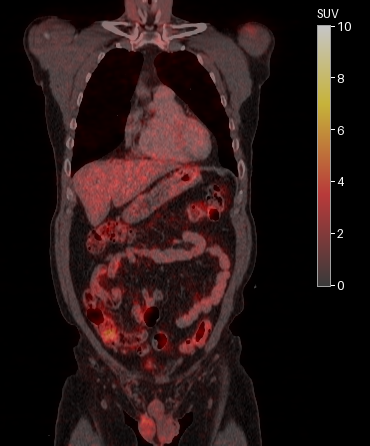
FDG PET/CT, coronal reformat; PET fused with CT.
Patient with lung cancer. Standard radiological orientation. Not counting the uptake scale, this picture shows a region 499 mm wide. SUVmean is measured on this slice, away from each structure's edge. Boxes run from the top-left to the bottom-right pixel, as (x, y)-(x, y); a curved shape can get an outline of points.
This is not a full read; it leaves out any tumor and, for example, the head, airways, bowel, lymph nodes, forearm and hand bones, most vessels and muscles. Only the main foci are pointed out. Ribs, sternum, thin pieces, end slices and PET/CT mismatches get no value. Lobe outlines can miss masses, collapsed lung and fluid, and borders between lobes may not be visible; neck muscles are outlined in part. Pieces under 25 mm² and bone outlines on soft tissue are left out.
The plane lies in the front part of the trunk.
Anatomy and uptake:
Liver: (73, 159)-(180, 226); SUVmean 2.2
Right middle lobe: (71, 101)-(128, 171); SUVmean 0.3, well below the liver
Left upper lobe: outline (163, 52) (166, 54) (189, 52) (207, 73) (228, 120) (228, 136) (231, 141) (231, 155) (234, 157) (235, 171) (222, 164) (218, 153) (218, 141) (213, 131) (205, 125) (181, 96) (177, 95) (166, 83) (160, 80) (155, 58); SUVmean 0.4, well below the liver
Right upper lobe: (82, 49)-(142, 102); SUVmean 0.4, well below the liver
Stomach: outline (182, 167) (199, 172) (201, 179) (198, 183) (188, 186) (178, 194) (163, 201) (149, 215) (144, 216) (137, 222) (127, 222) (122, 218) (124, 208) (138, 195) (147, 193) (161, 180) (168, 178) (173, 172); SUVmean 1.6, below the liver
Myocardium: (175, 114)-(212, 160); SUVmean 1.7, below the liver
Right atrium: (124, 111)-(137, 145)
Left ventricle: (185, 124)-(207, 155); SUVmean 1.5, below the liver
Right ventricle: (138, 97)-(189, 162); SUVmean 1.5, below the liver
Aorta: (136, 84)-(144, 95)
Pulmonary artery: (154, 84)-(173, 98); SUVmean 1.7, below the liver
Left clavicle: (162, 22)-(205, 40); SUVmean 0.8
Right clavicle: (102, 21)-(137, 40); SUVmean 0.9
Sternum: (132, 32)-(166, 48)
Right ribs: (97, 52)-(103, 61) and (86, 73)-(90, 81) and (77, 94)-(81, 106) and (70, 120)-(76, 128) and (66, 139)-(73, 147) and (65, 159)-(69, 175) and (66, 187)-(70, 196)
Left ribs: (197, 54)-(201, 63) and (210, 73)-(213, 81) and (220, 97)-(225, 106) and (229, 120)-(234, 128) and (232, 141)-(237, 149) and (237, 159)-(243, 177)
There is also increased uptake at (103, 330)-(115, 340) (peak SUV 5.1 in this picture), outside the named organs.